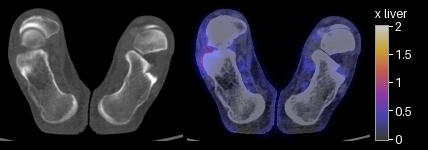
PET/CT with FDG, transverse slice (bone window); CT on the left, PET fused with CT on the right.
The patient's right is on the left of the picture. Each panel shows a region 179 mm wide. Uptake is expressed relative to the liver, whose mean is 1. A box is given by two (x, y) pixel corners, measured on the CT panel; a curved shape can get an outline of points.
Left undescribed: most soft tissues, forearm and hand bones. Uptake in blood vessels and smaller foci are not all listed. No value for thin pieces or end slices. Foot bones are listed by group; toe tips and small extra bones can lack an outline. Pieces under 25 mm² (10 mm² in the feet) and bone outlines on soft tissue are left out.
The slice passes through the ankles or feet.
The left tarsal bones are at (98, 24)-(167, 124), about 0.1 x liver. The right tarsal bones are at (15, 15)-(77, 123), about 0.1 x liver.